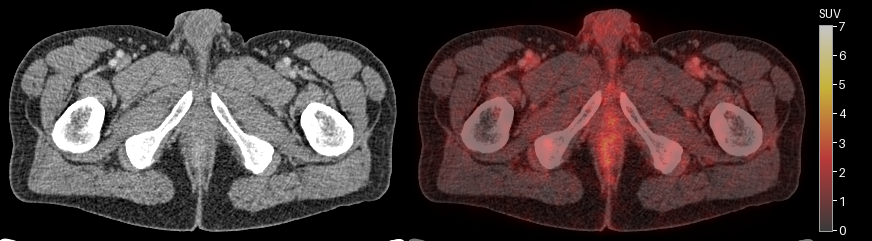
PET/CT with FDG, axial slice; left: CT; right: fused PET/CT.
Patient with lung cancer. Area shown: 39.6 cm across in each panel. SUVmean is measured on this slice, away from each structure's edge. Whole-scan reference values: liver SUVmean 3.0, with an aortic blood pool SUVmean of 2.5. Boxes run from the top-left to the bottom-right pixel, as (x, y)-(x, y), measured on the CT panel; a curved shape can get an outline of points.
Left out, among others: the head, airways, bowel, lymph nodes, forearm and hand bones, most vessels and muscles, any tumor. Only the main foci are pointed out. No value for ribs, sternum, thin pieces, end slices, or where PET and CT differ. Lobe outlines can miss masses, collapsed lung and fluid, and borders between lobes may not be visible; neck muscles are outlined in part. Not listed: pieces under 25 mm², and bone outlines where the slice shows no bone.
Pelvic level.
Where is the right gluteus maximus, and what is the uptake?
At (39, 153)-(171, 203); SUVmean about 0.6.
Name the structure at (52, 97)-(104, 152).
Right femur, SUVmean about 0.7.
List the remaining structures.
Left femur: (300, 102)-(353, 155); SUVmean about 0.9
Left iliopsoas: (303, 85)-(321, 103); SUVmean about 1.1
Right iliopsoas: (82, 76)-(107, 95); SUVmean about 1.1
Left gluteus maximus: (232, 156)-(365, 209); SUVmean about 0.6
Left inferior pubic (ischiopubic) ramus and ischium: outline (211, 91) (219, 97) (243, 133) (270, 145) (273, 150) (271, 158) (261, 172) (252, 172) (245, 166) (242, 151) (212, 109); SUVmean about 1.3
Right inferior pubic (ischiopubic) ramus and ischium: outline (188, 91) (191, 91) (191, 99) (187, 110) (162, 137) (151, 156) (151, 163) (144, 167) (134, 166) (126, 152) (126, 140) (156, 130); SUVmean about 1.3